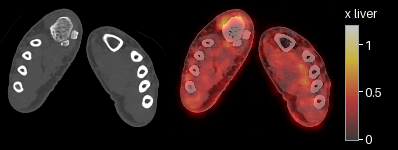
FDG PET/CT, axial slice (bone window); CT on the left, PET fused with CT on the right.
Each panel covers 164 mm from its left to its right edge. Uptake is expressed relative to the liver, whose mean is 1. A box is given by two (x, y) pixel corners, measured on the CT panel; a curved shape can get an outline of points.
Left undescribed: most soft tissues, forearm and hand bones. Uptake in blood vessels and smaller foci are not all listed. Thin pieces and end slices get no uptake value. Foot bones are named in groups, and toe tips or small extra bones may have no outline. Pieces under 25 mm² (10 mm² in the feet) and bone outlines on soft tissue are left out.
The slice passes through the ankles or feet.
| Structure | Location | Uptake |
|---|---|---|
| left metatarsals | (130, 51)-(152, 108) and (103, 32)-(123, 51) | about 0.1 x liver |
| right metatarsals | (49, 15)-(77, 45) and (12, 80)-(23, 93) and (29, 38)-(42, 47) and (17, 65)-(26, 76) and (21, 51)-(31, 60) | about 0.2 x liver |